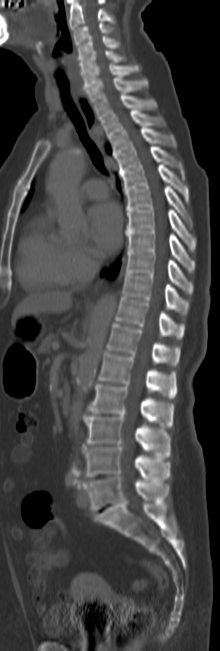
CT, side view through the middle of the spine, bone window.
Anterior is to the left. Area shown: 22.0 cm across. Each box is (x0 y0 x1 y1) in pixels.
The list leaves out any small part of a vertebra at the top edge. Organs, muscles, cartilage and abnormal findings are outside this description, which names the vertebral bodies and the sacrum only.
Vertebral bodies, top to bottom:
C2: (69 3 83 29) (body and dens)
C3: (73 27 88 42)
C4: (78 44 92 56)
C5: (80 57 94 70)
C6: (83 69 99 85)
C7: (87 87 103 100)
T1: (96 102 109 116)
T2: (104 118 119 131)
T3: (110 135 129 151)
T4: (117 151 138 170)
T5: (122 169 145 188)
T6: (126 189 152 209)
T7: (128 210 154 230)
T8: (128 231 154 251)
T9: (128 252 154 272)
T10: (123 276 153 296)
T11: (117 300 147 323)
T12: (109 325 141 352)
L1: (101 356 131 383)
L2: (92 387 126 413)
L3: (88 417 121 443)
L4: (87 447 119 475)
L5: (87 477 122 508)
Sacrum and coccyx: (93 501 184 641)